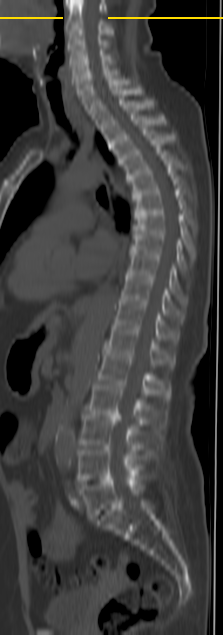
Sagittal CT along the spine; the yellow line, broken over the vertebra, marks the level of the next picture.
Level: C2.
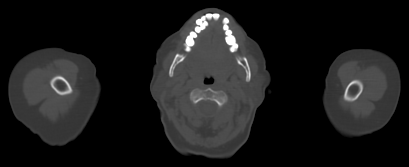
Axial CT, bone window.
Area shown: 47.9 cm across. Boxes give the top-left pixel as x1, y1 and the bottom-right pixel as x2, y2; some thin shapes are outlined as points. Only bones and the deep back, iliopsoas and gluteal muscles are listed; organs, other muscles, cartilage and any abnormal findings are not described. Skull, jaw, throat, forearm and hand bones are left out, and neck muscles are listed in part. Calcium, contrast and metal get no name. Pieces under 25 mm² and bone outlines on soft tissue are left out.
C2 vertebra: x1=191 y1=89 x2=226 y2=105. Left humerus: x1=344 y1=79 x2=363 y2=100. The right humerus is at x1=49 y1=75 x2=71 y2=94.